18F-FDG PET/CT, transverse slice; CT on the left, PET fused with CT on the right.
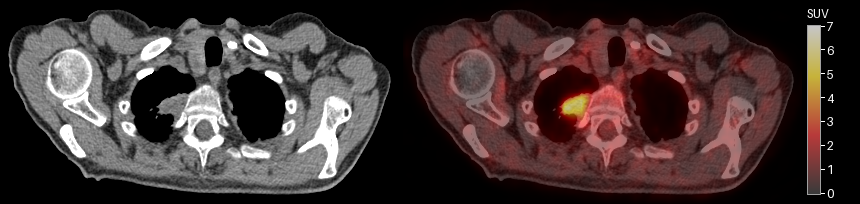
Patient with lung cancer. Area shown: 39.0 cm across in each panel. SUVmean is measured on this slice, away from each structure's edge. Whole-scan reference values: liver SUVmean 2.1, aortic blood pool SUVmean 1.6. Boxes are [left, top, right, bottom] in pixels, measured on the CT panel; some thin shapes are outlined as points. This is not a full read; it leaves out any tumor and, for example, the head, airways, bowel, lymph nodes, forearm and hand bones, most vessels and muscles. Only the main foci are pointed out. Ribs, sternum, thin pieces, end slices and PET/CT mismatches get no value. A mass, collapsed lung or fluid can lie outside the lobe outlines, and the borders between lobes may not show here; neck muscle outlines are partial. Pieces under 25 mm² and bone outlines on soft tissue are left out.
The slice passes through the thoracic inlet.
[{"structure": "upper lobe of the left lung", "location": "[229, 70, 283, 140]", "uptake": "mean SUV 0.4, well below the liver"}, {"structure": "upper lobe of the right lung", "location": "[132, 67, 193, 140]", "uptake": "mean SUV 0.6, well below the liver"}, {"structure": "left lobe of the thyroid", "location": "[218, 33, 230, 56]"}, {"structure": "right lobe of the thyroid", "location": "[190, 31, 214, 57]", "uptake": "mean SUV 1.2, below the liver"}, {"structure": "left paraspinal muscles", "location": "[209, 145, 237, 171]", "uptake": "mean SUV 0.9"}, {"structure": "right paraspinal muscles", "location": "[169, 142, 197, 171]", "uptake": "mean SUV 0.9"}, {"structure": "left clavicle", "location": "[243, 34, 267, 56]", "uptake": "mean SUV 0.7"}, {"structure": "right clavicle", "location": "[140, 37, 170, 61]", "uptake": "mean SUV 0.6"}, {"structure": "right humerus", "location": "[45, 49, 91, 100]", "uptake": "mean SUV 0.4"}, {"structure": "left scapula", "location": "outline 332,96 344,99 351,114 335,129 338,145 335,173 321,178 326,149 320,144 300,149 313,136 322,117 324,102", "uptake": "mean SUV 1.0"}, {"structure": "right scapula", "location": "[62, 91, 105, 125] and [59, 125, 84, 157]", "uptake": "mean SUV 0.8"}, {"structure": "vertebrae (parts of three levels)", "location": "[184, 85, 220, 114] and outline 197,115 216,116 219,127 215,132 208,118 200,118 193,129 198,141 222,136 220,144 208,150 203,168 200,152 183,138 188,134 189,116 and [229, 149, 239, 157]", "uptake": "mean SUV 2.1"}, {"structure": "right ribs", "location": "[137, 69, 153, 78] and [120, 101, 129, 112] and [175, 113, 185, 126] and [122, 122, 136, 135]"}, {"structure": "left ribs", "location": "[266, 72, 280, 83] and [286, 101, 294, 112] and [219, 115, 227, 124] and [281, 121, 293, 134] and [241, 148, 268, 157]"}]
There is a focus of increased uptake in the right lung field, in or next to the upper lobe of the right lung (SUV up to 6.0 here), at [158, 94, 186, 120].